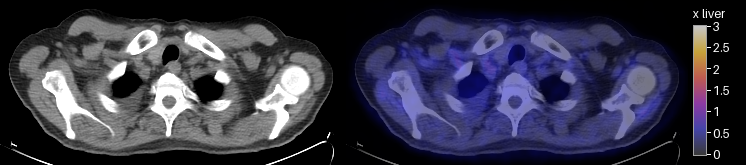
FDG PET/CT, axial slice; CT on the left, PET fused with CT on the right.
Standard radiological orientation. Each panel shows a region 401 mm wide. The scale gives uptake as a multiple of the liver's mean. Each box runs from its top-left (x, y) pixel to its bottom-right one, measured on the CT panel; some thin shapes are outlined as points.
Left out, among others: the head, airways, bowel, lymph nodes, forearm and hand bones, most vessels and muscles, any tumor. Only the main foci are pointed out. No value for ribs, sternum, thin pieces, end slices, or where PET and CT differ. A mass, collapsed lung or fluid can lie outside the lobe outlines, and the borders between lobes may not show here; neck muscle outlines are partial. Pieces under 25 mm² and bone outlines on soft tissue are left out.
Level of the thoracic inlet.
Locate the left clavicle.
At (185, 33) to (224, 60).
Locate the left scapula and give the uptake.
Outline (276, 85) (298, 98) (294, 103) (284, 106) (288, 119) (278, 134) (271, 137) (276, 113) (272, 109) (257, 108) (256, 102) (270, 94); mean uptake 0.3 times the liver's.
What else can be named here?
Right ribs: (108, 63) to (125, 80) and (151, 85) to (155, 93) and (101, 95) to (116, 111)
Right clavicle: (123, 31) to (156, 54); mean uptake 0.3 times the liver's
Right scapula: outline (51, 71) (57, 71) (65, 77) (76, 104) (81, 109) (110, 126) (111, 130) (83, 112) (75, 112) (69, 118) (73, 132) (73, 136) (69, 137) (64, 119) (56, 105) (56, 98) (43, 85) (46, 74); mean uptake 0.4 times the liver's
Right thyroid lobe: (149, 39) to (168, 63)
Left humerus: (278, 65) to (309, 97); mean uptake 0.1 times the liver's
Right deep back muscles: (137, 113) to (164, 135); mean uptake 0.4 times the liver's
Right upper lobe: (116, 75) to (137, 94)
Left upper lobe: (199, 79) to (221, 101)
Left thyroid lobe: (169, 38) to (188, 54)
Vertebrae (parts of two levels): (159, 73) to (183, 86) and outline (159, 87) (179, 90) (196, 107) (195, 110) (185, 108) (176, 115) (171, 122) (169, 135) (166, 135) (167, 125) (164, 118) (150, 108)
Left deep back muscles: (174, 112) to (198, 135); mean uptake 0.4 times the liver's
Left ribs: (215, 72) to (229, 83) and (183, 86) to (197, 99) and (210, 100) to (229, 110)